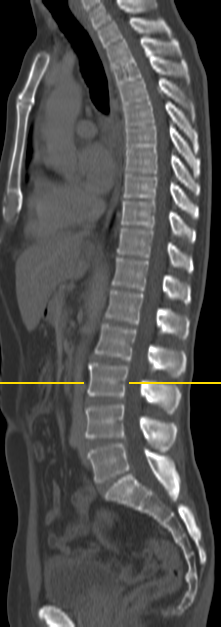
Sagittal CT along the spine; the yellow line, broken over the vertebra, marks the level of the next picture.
Level: L3.
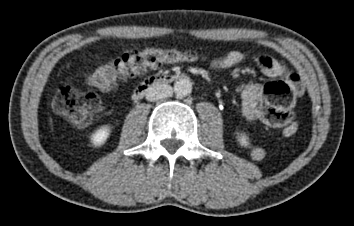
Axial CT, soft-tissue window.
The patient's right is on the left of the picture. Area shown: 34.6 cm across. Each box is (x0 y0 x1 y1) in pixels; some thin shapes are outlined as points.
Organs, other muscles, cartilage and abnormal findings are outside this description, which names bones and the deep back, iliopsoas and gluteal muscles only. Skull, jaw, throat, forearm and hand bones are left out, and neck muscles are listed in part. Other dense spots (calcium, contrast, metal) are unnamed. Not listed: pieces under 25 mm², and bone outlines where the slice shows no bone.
The L3 vertebra is at outline 164,102 180,102 190,107 196,118 197,141 206,149 219,153 220,157 211,154 190,158 177,155 171,175 166,155 151,158 143,152 124,154 146,140 152,112. Left deep back muscles: (177 159 250 205). Right deep back muscles: (89 158 166 202). Left psoas at (197 102 222 146). Right psoas at (121 106 148 143).